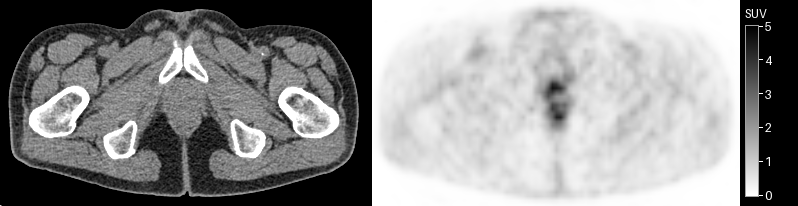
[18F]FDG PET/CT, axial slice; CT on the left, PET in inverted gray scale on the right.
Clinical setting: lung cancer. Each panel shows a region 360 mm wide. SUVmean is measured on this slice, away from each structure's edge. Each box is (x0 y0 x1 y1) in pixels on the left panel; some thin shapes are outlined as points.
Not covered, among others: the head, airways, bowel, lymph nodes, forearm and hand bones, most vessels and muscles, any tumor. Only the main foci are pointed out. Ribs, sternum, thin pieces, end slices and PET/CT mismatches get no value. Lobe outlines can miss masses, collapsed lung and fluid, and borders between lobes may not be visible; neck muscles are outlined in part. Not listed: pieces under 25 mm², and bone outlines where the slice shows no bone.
Pelvis.
Outlined structures:
- Left gluteus maximus: (212 140 339 179); SUVmean 0.6
- Right gluteus maximus: (26 137 157 179); SUVmean 0.6
- Left iliopsoas: (272 58 301 84); SUVmean 0.8
- Right iliopsoas: (66 58 94 84); SUVmean 0.9
- Left ischium: (231 120 265 157); SUVmean 0.9
- Left pubic body: (185 45 207 84); SUVmean 1.7
- Right ischium: (104 121 136 157); SUVmean 0.7
- Right pubic body: (160 43 180 84); SUVmean 1.2
- Left femur: (278 86 338 138); SUVmean 0.7
- Right femur: (29 85 89 138); SUVmean 0.6
There is also increased uptake at (179 84 188 91) (peak SUV 4.6 in this picture), outside the named organs.